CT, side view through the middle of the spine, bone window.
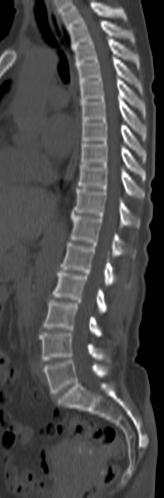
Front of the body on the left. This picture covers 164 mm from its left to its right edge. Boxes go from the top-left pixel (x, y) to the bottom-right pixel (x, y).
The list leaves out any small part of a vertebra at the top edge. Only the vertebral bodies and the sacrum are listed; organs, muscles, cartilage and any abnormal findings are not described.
Vertebral bodies, top to bottom:
T1: (57, 0) to (66, 8) (only partly shown)
T2: (63, 9) to (80, 25)
T3: (70, 27) to (88, 43)
T4: (75, 45) to (95, 62)
T5: (78, 63) to (98, 80)
T6: (79, 81) to (102, 98)
T7: (83, 102) to (104, 119)
T8: (83, 123) to (105, 140)
T9: (81, 144) to (107, 163)
T10: (79, 167) to (105, 185)
T11: (76, 189) to (105, 212)
T12: (72, 216) to (100, 242)
L1: (64, 246) to (94, 269)
L2: (54, 273) to (85, 299)
L3: (45, 303) to (75, 327)
L4: (42, 333) to (71, 358)
L5: (45, 361) to (75, 389)
Sacrum and coccyx: (57, 381) to (147, 485)